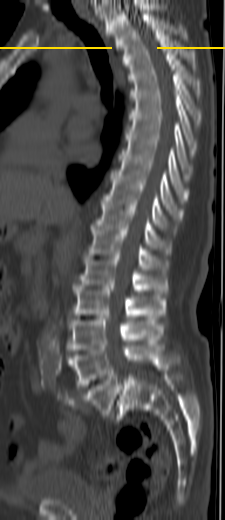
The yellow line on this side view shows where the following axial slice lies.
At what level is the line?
The slice is at T3.
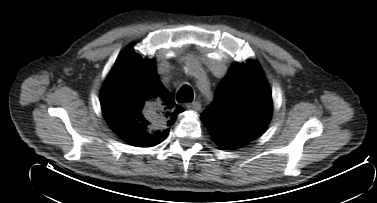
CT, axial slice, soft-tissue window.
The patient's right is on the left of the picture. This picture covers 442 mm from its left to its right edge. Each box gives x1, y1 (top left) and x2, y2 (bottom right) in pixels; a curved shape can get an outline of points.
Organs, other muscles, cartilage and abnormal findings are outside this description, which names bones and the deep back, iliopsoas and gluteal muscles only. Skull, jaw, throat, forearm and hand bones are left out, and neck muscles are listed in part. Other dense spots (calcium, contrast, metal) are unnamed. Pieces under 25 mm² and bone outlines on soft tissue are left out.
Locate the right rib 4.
Outline 171,132 173,138 157,153 127,152 117,143 138,148 154,147 167,139.
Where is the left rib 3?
At x1=260 y1=127 x2=274 y2=143.
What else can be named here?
Left rib 4: x1=203 y1=142 x2=227 y2=156
Right paraspinal muscles: x1=152 y1=154 x2=181 y2=173
Right rib 3: x1=92 y1=95 x2=100 y2=115
Left scapula: outline 310,118 320,122 322,132 303,143 297,174 285,172 288,161 285,154 270,152 258,156 285,147
Left clavicle: x1=208 y1=50 x2=224 y2=59
Right clavicle: x1=167 y1=51 x2=173 y2=56
Left rib 1: x1=235 y1=41 x2=253 y2=61
Part of T4: x1=158 y1=141 x2=181 y2=159 and x1=192 y1=144 x2=200 y2=148
Right rib 1: x1=135 y1=45 x2=140 y2=50
Right rib 2: x1=102 y1=52 x2=116 y2=77
Sternum: x1=166 y1=25 x2=219 y2=48
Left paraspinal muscles: x1=191 y1=154 x2=217 y2=174
T3: x1=175 y1=113 x2=200 y2=137 and x1=178 y1=147 x2=200 y2=170
Left rib 2: x1=272 y1=87 x2=280 y2=108
Right scapula: outline 50,107 63,108 76,131 82,136 97,136 100,141 111,145 114,153 112,149 106,152 102,145 99,146 94,141 93,145 90,141 85,141 80,147 79,157 68,159 65,155 73,147 73,140 64,122 49,113